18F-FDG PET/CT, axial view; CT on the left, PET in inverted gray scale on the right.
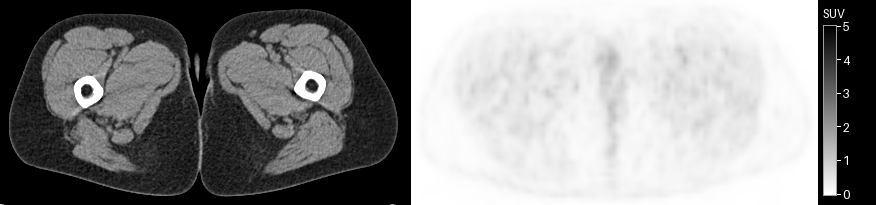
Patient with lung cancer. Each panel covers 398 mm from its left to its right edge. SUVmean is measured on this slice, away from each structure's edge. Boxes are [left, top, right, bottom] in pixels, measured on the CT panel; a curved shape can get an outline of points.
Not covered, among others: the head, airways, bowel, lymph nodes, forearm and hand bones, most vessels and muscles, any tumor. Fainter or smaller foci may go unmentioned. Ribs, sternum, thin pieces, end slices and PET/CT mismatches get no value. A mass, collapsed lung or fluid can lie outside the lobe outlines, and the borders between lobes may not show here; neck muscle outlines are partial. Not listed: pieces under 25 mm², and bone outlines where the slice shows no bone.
Upper thighs.
[{"structure": "left gluteus maximus", "location": "[278, 112, 340, 167]", "uptake": "SUVmean 0.4"}, {"structure": "right gluteus maximus", "location": "[70, 122, 125, 167]", "uptake": "SUVmean 0.3"}, {"structure": "left femur", "location": "[294, 70, 325, 100]", "uptake": "SUVmean 0.6"}, {"structure": "right femur", "location": "[74, 76, 102, 107]", "uptake": "SUVmean 0.5"}]